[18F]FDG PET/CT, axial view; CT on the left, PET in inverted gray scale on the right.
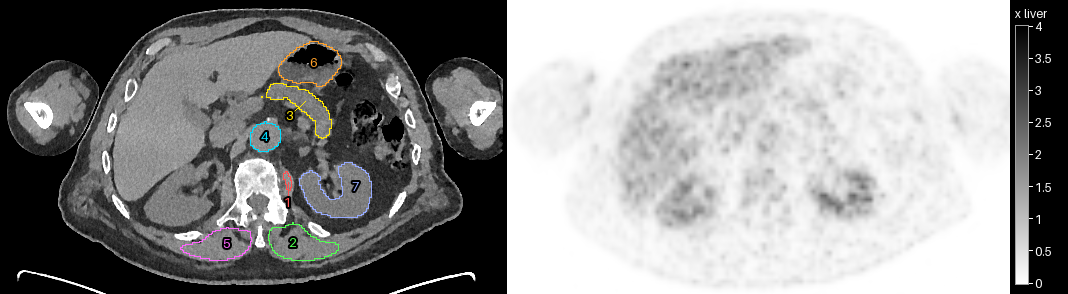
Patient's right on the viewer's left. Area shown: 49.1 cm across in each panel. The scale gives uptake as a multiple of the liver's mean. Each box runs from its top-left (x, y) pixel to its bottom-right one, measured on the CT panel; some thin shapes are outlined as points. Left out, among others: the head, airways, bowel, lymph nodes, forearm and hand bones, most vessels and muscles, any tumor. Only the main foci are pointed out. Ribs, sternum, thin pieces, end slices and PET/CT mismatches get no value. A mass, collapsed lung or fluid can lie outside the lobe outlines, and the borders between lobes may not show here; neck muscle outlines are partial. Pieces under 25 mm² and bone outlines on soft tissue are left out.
Abdominal level.
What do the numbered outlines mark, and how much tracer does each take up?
1: left psoas
2: left deep back muscles, mean uptake 0.2 times the liver's
3: pancreas, mean uptake 0.7 times the liver's
4: aorta, mean uptake 0.8 times the liver's
5: right deep back muscles, mean uptake 0.2 times the liver's
6: stomach, mean uptake 0.3 times the liver's
7: left kidney, mean uptake 1.4 times the liver's
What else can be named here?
Left adrenal gland: (293, 133) to (306, 138)
Gallbladder: (183, 100) to (202, 123); mean uptake 0.7 times the liver's
Right kidney: (144, 166) to (211, 224); mean uptake 1.2 times the liver's
Liver: (114, 30) to (311, 200); here 1.0 times the whole liver's mean
Inferior vena cava: (209, 119) to (242, 146); mean uptake 0.7 times the liver's
Portal and splenic vein: (229, 96) to (263, 115) and (298, 115) to (309, 129); mean uptake 0.7 times the liver's
Right psoas: (222, 176) to (231, 203)
Left humerus: (470, 100) to (497, 125); mean uptake 0.2 times the liver's
Right humerus: (25, 101) to (53, 128); mean uptake 0.2 times the liver's
Vertebrae (parts of two levels): (217, 159) to (288, 224) and (265, 213) to (276, 223) and (255, 227) to (264, 246); mean uptake 0.7 times the liver's
Right ribs: (125, 79) to (136, 99) and (108, 113) to (116, 130) and (103, 151) to (108, 172) and (112, 194) to (128, 218) and (174, 231) to (199, 240)
Left ribs: (388, 84) to (399, 96) and (405, 108) to (415, 127) and (412, 144) to (419, 163) and (389, 191) to (405, 215) and (309, 222) to (330, 236)
Increased uptake in or close to the left kidney lies at (313, 194) to (328, 204) and (343, 194) to (348, 199); highest among them: peak uptake 2.4 times the liver's mean.